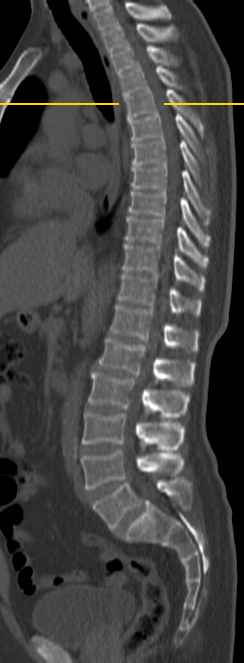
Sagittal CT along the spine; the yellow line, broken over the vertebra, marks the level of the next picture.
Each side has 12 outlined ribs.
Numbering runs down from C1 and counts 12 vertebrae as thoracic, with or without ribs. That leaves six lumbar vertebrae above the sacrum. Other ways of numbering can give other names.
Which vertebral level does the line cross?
The slice is at T5.
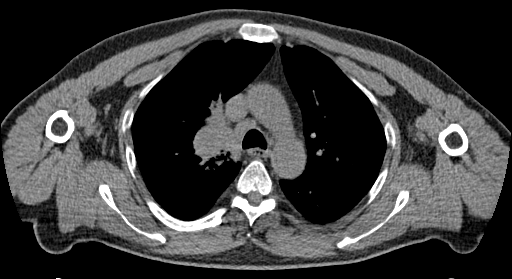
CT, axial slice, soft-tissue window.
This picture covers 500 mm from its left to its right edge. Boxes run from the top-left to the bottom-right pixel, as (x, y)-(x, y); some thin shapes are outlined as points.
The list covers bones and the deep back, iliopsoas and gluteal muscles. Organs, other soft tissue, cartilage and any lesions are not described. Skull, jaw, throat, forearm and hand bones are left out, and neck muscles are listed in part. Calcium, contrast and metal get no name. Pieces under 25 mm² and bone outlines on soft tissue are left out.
T5 vertebra at (238, 161)-(271, 194) and (234, 197)-(274, 223). The left 3rd rib is at (353, 80)-(376, 103). Left 4th rib at (385, 123)-(394, 146). Left 5th rib: (368, 171)-(385, 203). Right 3rd rib at (140, 77)-(160, 96). The right 4th rib is at (123, 112)-(133, 131). Right 5th rib: (126, 147)-(134, 177). Right 6th rib at outline (149, 203) (156, 204) (161, 211) (178, 221) (196, 221) (221, 209) (223, 212) (220, 221) (214, 225) (196, 230) (177, 230) (164, 223) (151, 210). Sternum: (240, 24)-(276, 42). The left humerus is at (439, 124)-(467, 154). The right humerus is at (46, 110)-(73, 142). The left scapula is at outline (403, 190) (408, 192) (406, 202) (382, 225) (353, 242) (343, 246) (338, 245) (345, 237) (355, 238) (384, 221) (393, 210). Right scapula: outline (101, 184) (108, 187) (115, 206) (133, 226) (143, 232) (159, 233) (164, 240) (150, 237) (127, 223) (102, 197) (99, 190). The left deep back muscles are at (255, 214)-(291, 243). Right deep back muscles: (215, 212)-(245, 239).